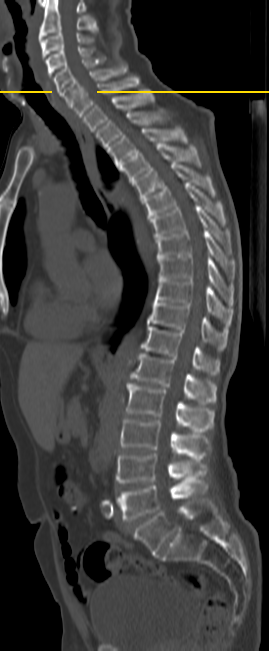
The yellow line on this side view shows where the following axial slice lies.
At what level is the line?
The slice is at C6.
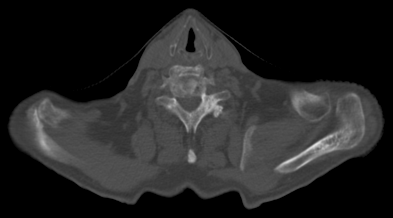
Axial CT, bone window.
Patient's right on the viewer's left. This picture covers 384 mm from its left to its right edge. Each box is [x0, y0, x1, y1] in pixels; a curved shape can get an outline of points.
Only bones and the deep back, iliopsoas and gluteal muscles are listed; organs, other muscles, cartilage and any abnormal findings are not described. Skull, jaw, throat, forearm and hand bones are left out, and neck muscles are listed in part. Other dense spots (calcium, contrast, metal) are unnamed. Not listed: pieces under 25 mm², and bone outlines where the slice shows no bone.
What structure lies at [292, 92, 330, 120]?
Left clavicle.
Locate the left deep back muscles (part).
At [198, 121, 225, 157].
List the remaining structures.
Left scapula: outline 350,94 358,98 363,114 363,132 358,140 352,146 322,154 293,170 276,170 282,162 338,125 337,105
C6 vertebra: [158, 65, 213, 90]
Right deep back muscles (part): [154, 116, 182, 155]
Part of C7: outline 202,84 205,84 206,94 227,90 230,97 216,102 222,107 216,117 211,110 202,116 194,132 193,129 188,132 177,114 157,103 157,98 174,98 186,111 193,111 202,101 199,95 186,93 184,97 178,97 171,90 190,91
Right scapula: outline 37,108 42,119 42,131 58,148 61,157 45,152 36,140 30,112
Part of T1: [188, 150, 196, 161]
Right clavicle: [39, 100, 66, 123]